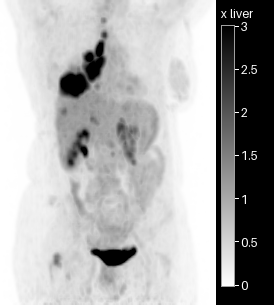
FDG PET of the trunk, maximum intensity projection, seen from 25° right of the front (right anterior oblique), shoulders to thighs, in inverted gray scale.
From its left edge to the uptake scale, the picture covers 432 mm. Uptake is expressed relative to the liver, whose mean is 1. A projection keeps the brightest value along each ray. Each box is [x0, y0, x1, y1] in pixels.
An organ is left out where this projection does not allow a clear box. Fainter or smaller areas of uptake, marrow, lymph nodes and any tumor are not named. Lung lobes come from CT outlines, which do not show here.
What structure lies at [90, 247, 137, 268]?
Urinary bladder, peak over 3 x liver, where the scale ends.
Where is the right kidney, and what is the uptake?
At [59, 125, 95, 175]; peak over 3 x liver, where the scale ends.
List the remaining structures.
Left kidney: [110, 119, 139, 165]; peak uptake 2.3 times the liver's mean
Heart: [91, 62, 150, 103]; peak uptake 1.3 times the liver's mean
An area of increased uptake lies in the chest, right of the midline, covering [57, 29, 108, 98]; peak over 3 x liver, where the scale ends.